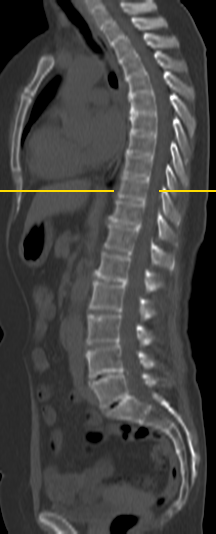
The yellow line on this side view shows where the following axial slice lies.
The line runs through the body of T10.
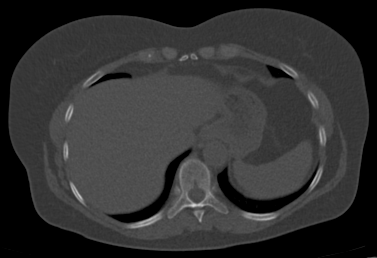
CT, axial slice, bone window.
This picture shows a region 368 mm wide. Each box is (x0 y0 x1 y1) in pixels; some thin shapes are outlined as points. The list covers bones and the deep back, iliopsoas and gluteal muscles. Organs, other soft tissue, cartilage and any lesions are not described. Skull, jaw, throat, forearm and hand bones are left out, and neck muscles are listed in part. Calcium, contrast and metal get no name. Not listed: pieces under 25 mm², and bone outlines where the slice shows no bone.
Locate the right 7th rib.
At (65 105 72 121).
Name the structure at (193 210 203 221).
Part of T9.
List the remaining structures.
Left 9th rib: (309 168 321 192)
Right deep back muscles: (150 213 195 235)
Left 7th rib: (309 93 317 107)
Left deep back muscles: (204 210 249 232)
Right 8th rib: (64 142 67 161)
Left 10th rib: (240 211 277 219)
Right 10th rib: (128 188 178 227)
Left 6th rib: (281 65 297 78)
Right 9th rib: (70 182 86 205)
Left 8th rib: (319 128 324 145)
Right 6th rib: (82 73 101 87)
T10 vertebra: outline 192,159 200,160 206,166 209,192 224,205 226,213 207,204 185,205 168,218 168,211 182,193 179,184 182,163